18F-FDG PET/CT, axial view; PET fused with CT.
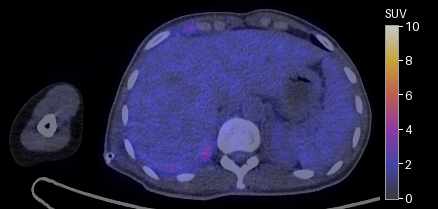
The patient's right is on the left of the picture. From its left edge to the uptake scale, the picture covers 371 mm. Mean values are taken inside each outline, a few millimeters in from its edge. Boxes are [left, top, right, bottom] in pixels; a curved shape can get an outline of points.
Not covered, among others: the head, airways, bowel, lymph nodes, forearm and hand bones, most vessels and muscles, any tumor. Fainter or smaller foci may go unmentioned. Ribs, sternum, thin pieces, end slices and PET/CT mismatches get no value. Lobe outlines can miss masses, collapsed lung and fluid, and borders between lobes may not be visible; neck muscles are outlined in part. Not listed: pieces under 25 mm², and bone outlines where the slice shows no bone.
Abdominal level.
| Structure | Location | Uptake |
|---|---|---|
| left kidney | [270, 125, 286, 150] | - |
| liver | [129, 30, 319, 169] | SUVmean about 1.7 |
| spleen | [286, 70, 354, 167] | SUVmean about 1.6, similar to the liver |
| stomach | [278, 67, 320, 119] | SUVmean about 0.8, below the liver |
| aorta | [241, 99, 263, 119] | SUVmean about 1.2, below the liver |
| inferior vena cava | [218, 97, 226, 104] | - |
| left deep back muscles | [246, 167, 291, 187] | SUVmean about 0.6 |
| right deep back muscles | [195, 167, 236, 187] | SUVmean about 0.6 |
| right humerus | [37, 114, 55, 136] | SUVmean about 0.3 |
| vertebrae (parts of two levels) | [218, 118, 258, 152] and [221, 156, 232, 163] and [248, 156, 257, 163] and [222, 162, 257, 187] | - |
| right ribs | [146, 31, 169, 47] and [127, 70, 137, 87] and [123, 105, 126, 122] and [124, 139, 132, 156] and [143, 167, 157, 178] and [177, 174, 193, 180] | - |
| left ribs | [317, 36, 331, 49] and [344, 67, 354, 81] and [355, 96, 362, 112] and [354, 128, 359, 146] and [327, 160, 342, 173] and [294, 170, 313, 178] | - |